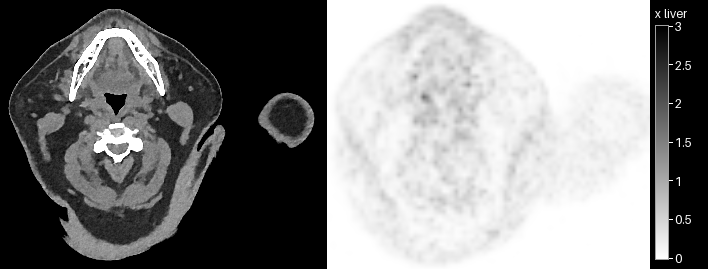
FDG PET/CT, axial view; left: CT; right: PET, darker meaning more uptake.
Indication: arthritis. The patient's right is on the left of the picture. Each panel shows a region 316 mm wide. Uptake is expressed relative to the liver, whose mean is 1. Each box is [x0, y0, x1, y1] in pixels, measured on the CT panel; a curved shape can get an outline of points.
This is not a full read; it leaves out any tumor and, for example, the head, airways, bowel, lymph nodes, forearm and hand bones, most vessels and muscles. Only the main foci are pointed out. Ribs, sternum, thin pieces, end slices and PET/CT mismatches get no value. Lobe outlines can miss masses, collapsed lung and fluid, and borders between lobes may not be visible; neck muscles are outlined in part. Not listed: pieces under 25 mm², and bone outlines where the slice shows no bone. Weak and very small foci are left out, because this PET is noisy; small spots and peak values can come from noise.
Level of the upper cervical spine.
[{"structure": "cervical vertebra", "location": "[93, 129, 142, 164]", "uptake": "mean uptake 0.3 times the liver's"}]